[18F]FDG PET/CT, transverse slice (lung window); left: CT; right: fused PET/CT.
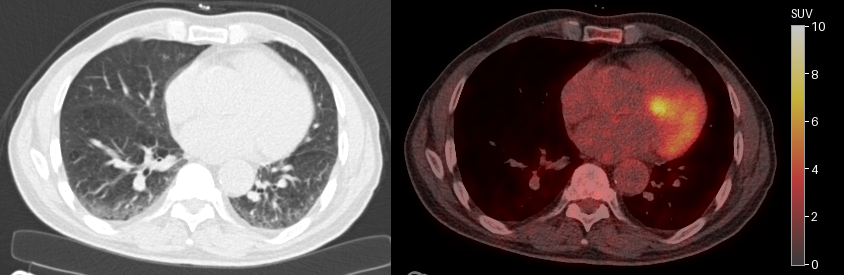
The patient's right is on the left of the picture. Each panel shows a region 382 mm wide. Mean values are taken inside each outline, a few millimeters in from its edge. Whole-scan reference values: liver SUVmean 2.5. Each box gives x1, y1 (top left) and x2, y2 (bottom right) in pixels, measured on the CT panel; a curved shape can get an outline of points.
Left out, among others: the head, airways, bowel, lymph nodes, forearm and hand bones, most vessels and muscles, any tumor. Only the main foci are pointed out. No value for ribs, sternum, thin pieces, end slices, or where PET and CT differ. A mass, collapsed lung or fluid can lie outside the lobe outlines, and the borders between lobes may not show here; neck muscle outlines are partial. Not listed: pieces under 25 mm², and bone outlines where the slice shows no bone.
Chest.
Outlined structures:
- Left lower lobe: x1=229 y1=150 x2=336 y2=231 and x1=260 y1=164 x2=274 y2=182; SUVmean 0.9, well below the liver
- Right lower lobe: x1=60 y1=104 x2=186 y2=222; SUVmean 0.7, well below the liver
- Right middle lobe: x1=60 y1=39 x2=208 y2=134; SUVmean 0.4, well below the liver
- Left upper lobe: outline 269,41 279,41 299,50 327,79 336,104 337,154 325,149 291,154 308,131 314,103 303,76 277,52 264,45; SUVmean 0.6, well below the liver
- Myocardium: x1=246 y1=78 x2=313 y2=152; SUVmean 3.9, above the liver
- Left atrium: x1=181 y1=115 x2=260 y2=157; SUVmean 2.0, below the liver
- Right atrium: x1=164 y1=64 x2=199 y2=122; SUVmean 2.1, below the liver
- Left ventricle: x1=235 y1=92 x2=299 y2=140; SUVmean 4.0, above the liver
- Right ventricle: x1=234 y1=52 x2=286 y2=89; SUVmean 1.7, below the liver
- Aorta: x1=197 y1=66 x2=237 y2=112 and x1=218 y1=159 x2=254 y2=194; SUVmean 2.0, below the liver
- Left deep back muscles: x1=197 y1=221 x2=246 y2=251; SUVmean 1.1
- Right deep back muscles: x1=137 y1=220 x2=185 y2=245; SUVmean 1.1
- Right scapula: x1=31 y1=151 x2=47 y2=178
- Sternum: x1=188 y1=26 x2=227 y2=42
- Vertebrae (parts of two levels): x1=174 y1=164 x2=216 y2=200 and x1=175 y1=204 x2=182 y2=209 and x1=204 y1=206 x2=211 y2=209 and x1=171 y1=209 x2=213 y2=229
- Right ribs: x1=54 y1=79 x2=68 y2=111 and x1=50 y1=141 x2=60 y2=171 and x1=60 y1=183 x2=74 y2=208 and x1=148 y1=194 x2=174 y2=218 and x1=86 y1=216 x2=116 y2=234
- Left ribs: x1=334 y1=86 x2=343 y2=115 and x1=338 y1=133 x2=347 y2=163 and x1=320 y1=181 x2=334 y2=209 and x1=212 y1=194 x2=234 y2=223 and outline 303,220 308,220 307,226 290,239 279,243 269,242 284,230